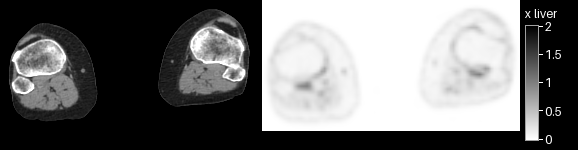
PET/CT with FDG, axial slice; left: CT; right: PET, darker meaning more uptake.
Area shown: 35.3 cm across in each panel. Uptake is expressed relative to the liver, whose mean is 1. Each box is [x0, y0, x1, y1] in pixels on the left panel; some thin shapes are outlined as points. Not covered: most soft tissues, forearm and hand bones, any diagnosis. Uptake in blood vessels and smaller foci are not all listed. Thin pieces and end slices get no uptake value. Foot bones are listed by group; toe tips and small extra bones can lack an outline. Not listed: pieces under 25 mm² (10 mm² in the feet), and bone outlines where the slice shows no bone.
Level of the knees.
| Structure | Location | Uptake |
|---|---|---|
| left fibula | [223, 66, 244, 80] | about 0.1 x liver |
| right fibula | [13, 76, 33, 93] | about 0.1 x liver |
| left tibia | [191, 27, 243, 66] | about 0.1 x liver |
| right tibia | [13, 39, 65, 76] | about 0.1 x liver |